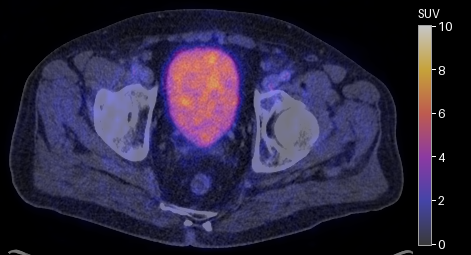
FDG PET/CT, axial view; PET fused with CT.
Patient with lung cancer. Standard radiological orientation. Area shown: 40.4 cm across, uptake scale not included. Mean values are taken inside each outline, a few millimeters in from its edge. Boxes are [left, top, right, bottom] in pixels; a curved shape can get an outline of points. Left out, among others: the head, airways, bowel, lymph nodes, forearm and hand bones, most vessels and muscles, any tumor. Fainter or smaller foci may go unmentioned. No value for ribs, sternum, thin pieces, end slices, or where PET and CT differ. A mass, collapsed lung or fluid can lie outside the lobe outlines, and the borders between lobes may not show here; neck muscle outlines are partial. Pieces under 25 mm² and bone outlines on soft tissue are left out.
Pelvic level.
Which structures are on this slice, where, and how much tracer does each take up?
Bladder, [172, 52, 237, 120], SUV up to 7.0 here. Left external iliac or femoral artery at [280, 70, 291, 80]. Right external iliac or femoral artery at [131, 64, 140, 74]. The left external iliac or femoral vein is at [263, 75, 280, 89]. Right external iliac or femoral vein at [140, 67, 153, 83]. Left gluteus maximus outline 371,168 381,176 382,188 370,197 309,204 250,228 225,226 228,216 261,193 308,182 351,178: mean SUV 0.7. The right gluteus maximus is at outline 43,152 66,167 97,173 137,190 164,212 165,221 143,220 87,198 46,191 35,178 35,165, mean SUV 0.7. The left gluteus medius is at [326, 153, 354, 175]. Right gluteus medius [37, 85, 77, 164]: mean SUV 1.0. Left gluteus minimus, outline 342,112 347,112 347,120 341,140 321,163 311,164 312,156 322,149, mean SUV 0.9. The right gluteus minimus is at outline 69,88 76,93 80,114 110,151 101,152 86,146 69,126 64,115 64,99, mean SUV 1.2. Left iliopsoas muscle [288, 72, 331, 98]: mean SUV 1.2. Right iliopsoas muscle, [83, 58, 134, 86], mean SUV 1.0. Left pelvic bone around the acetabulum [252, 90, 308, 172]: mean SUV 1.0. Right iliac bone and acetabulum [94, 84, 157, 160]: mean SUV 0.9. Sacrum: outline 161,202 169,207 176,205 183,209 216,214 208,219 210,222 208,231 203,226 204,220 191,218 191,223 186,224 184,214 161,208. Left femur, [274, 108, 318, 150], mean SUV 0.5.
On PET there is increased uptake at [168, 49, 238, 144], in or next to the bladder (SUV up to 7.0 here).